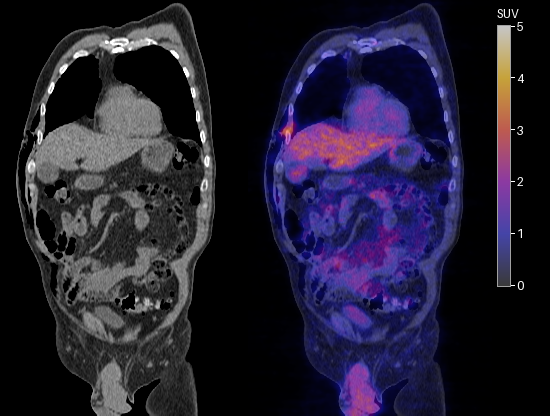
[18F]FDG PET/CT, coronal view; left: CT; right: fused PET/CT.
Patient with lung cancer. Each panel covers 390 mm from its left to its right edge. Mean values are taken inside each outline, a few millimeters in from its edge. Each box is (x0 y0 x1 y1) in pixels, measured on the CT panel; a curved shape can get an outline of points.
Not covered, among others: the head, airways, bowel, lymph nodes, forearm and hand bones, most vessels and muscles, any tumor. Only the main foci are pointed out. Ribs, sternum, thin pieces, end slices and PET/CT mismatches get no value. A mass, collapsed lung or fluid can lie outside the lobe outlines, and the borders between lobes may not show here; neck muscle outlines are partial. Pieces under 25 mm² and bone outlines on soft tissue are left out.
The plane lies in the front part of the trunk.
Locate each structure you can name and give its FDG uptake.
[{"structure": "urinary bladder", "location": "(102 313 113 325)"}, {"structure": "gallbladder", "location": "(37 161 58 183)", "uptake": "SUVmean 1.7"}, {"structure": "liver", "location": "(35 124 152 171)", "uptake": "SUVmean 2.3"}, {"structure": "left lower lobe", "location": "(194 139 200 143)"}, {"structure": "right middle lobe", "location": "(46 84 99 132)", "uptake": "SUVmean 0.3"}, {"structure": "left upper lobe", "location": "(114 47 198 138)", "uptake": "SUVmean 0.3"}, {"structure": "right upper lobe", "location": "(58 58 100 87)", "uptake": "SUVmean 0.4"}, {"structure": "stomach", "location": "(141 139 173 171) and (78 174 104 188)", "uptake": "SUVmean 0.9"}, {"structure": "myocardium", "location": "(127 97 164 136)", "uptake": "SUVmean 1.1"}, {"structure": "left ventricle", "location": "(134 103 159 132)", "uptake": "SUVmean 1.4"}, {"structure": "right ventricle", "location": "(98 86 136 138)", "uptake": "SUVmean 1.5"}, {"structure": "sternum", "location": "(107 39 130 51)"}, {"structure": "right ribs", "location": "(74 51 85 57) and (60 66 67 74) and (48 82 53 93) and (41 105 45 113) and (37 131 41 143) and (29 159 33 164)"}, {"structure": "left ribs", "location": "(147 39 155 44) and (170 51 178 57) and (182 67 188 78) and (191 88 193 96) and (195 112 198 123) and (200 131 204 141) and (205 156 208 166) and (200 180 206 188)"}]